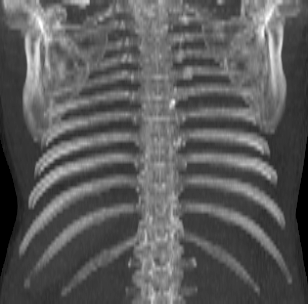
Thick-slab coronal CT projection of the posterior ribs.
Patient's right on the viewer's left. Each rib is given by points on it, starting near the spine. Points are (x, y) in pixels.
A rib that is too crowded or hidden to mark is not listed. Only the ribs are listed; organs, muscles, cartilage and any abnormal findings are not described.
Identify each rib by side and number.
Right rib 1: (118, 9) (99, 16)
Left rib 1: (176, 9) (198, 11)
Right rib 2: (121, 24) (101, 27)
Left rib 2: (179, 20) (200, 20) (221, 22)
Right rib 3: (124, 44) (84, 47)
Left rib 3: (182, 38) (202, 37)
Right rib 4: (126, 57) (105, 62)
Left rib 4: (183, 53) (204, 53)
Right rib 5: (127, 74) (106, 78) (85, 85)
Left rib 5: (185, 72) (206, 70) (225, 76)
Right rib 6: (127, 95) (106, 97) (85, 101)
Left rib 6: (185, 93) (206, 89) (227, 91)
Right rib 7: (127, 114) (106, 118) (85, 122)
Left rib 7: (185, 114) (206, 114) (227, 114)
Right rib 8: (127, 137) (106, 139) (86, 143)
Left rib 8: (186, 135) (206, 135) (227, 137)
Right rib 9: (128, 157) (107, 160) (87, 164)
Left rib 9: (186, 159) (207, 158) (228, 161)
Right rib 10: (128, 180) (108, 184) (87, 189)
Left rib 10: (187, 179) (208, 181) (228, 187)
Right rib 11: (129, 207) (108, 212) (88, 220)
Left rib 11: (187, 205) (208, 209) (229, 216)
Right rib 12: (130, 242) (109, 255) (89, 266)
Left rib 12: (188, 236) (209, 248) (230, 261)